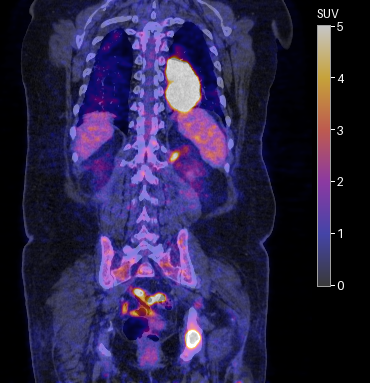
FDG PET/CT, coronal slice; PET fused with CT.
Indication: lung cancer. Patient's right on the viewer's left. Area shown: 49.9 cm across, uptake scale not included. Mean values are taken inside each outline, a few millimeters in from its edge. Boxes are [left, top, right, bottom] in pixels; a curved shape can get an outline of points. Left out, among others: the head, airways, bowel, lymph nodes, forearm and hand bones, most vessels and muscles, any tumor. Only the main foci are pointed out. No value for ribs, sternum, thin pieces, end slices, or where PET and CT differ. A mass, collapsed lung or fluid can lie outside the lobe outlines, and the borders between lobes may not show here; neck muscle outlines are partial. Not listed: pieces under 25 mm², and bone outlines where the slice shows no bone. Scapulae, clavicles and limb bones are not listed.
The plane lies in the back part of the trunk.
[{"structure": "liver", "location": "[76, 112, 112, 159]", "uptake": "SUVmean 2.0"}, {"structure": "left lower lobe", "location": "outline 176,33 193,46 207,51 213,65 213,75 217,85 217,98 223,118 213,111 199,107 203,95 202,82 199,74 186,58 183,48 175,44 173,53 169,53 169,47 173,43 174,34", "uptake": "SUVmean 0.7, well below the liver"}, {"structure": "right lower lobe", "location": "[80, 39, 131, 131]", "uptake": "SUVmean 1.0, below the liver"}, {"structure": "left upper lobe", "location": "[176, 22, 206, 49]"}, {"structure": "right upper lobe", "location": "outline 117,30 121,30 121,32 125,34 123,35 123,37 125,38 109,47 108,47 110,46 110,44 107,41 105,41 104,43 101,44 100,46 101,49 98,50 103,39 108,33 114,32"}, {"structure": "spleen", "location": "[177, 109, 225, 167]", "uptake": "SUVmean 2.3, above the liver"}, {"structure": "left deep back muscles", "location": "[149, 175, 182, 234] and [157, 0, 173, 21]", "uptake": "SUVmean 0.8"}, {"structure": "right deep back muscles", "location": "[102, 177, 139, 245] and [130, 0, 151, 25]", "uptake": "SUVmean 0.7"}, {"structure": "left gluteus maximus", "location": "[214, 259, 248, 321]", "uptake": "SUVmean 0.5"}, {"structure": "right gluteus maximus", "location": "[51, 254, 97, 382]", "uptake": "SUVmean 0.5"}, {"structure": "left gluteus medius", "location": "[188, 234, 208, 294]", "uptake": "SUVmean 0.6"}, {"structure": "right gluteus medius", "location": "[94, 242, 100, 270]"}, {"structure": "left hip bone", "location": "[176, 228, 195, 286] and [180, 308, 201, 360]", "uptake": "SUVmean 1.9 outside the focus"}, {"structure": "right hip bone", "location": "[99, 236, 112, 288] and [97, 343, 109, 354]", "uptake": "SUVmean 1.9"}, {"structure": "sacrum", "location": "[110, 254, 140, 285] and outline 169,248 168,262 171,266 180,268 178,272 179,282 166,276 157,262 148,256 148,254 158,254 159,252 163,254 and [134, 264, 154, 276]", "uptake": "SUVmean 2.2"}, {"structure": "vertebrae (parts of 16 levels)", "location": "[153, 1, 154, 6] and [151, 11, 154, 18] and [133, 15, 137, 21] and [164, 17, 171, 25] and [143, 22, 160, 30] and [135, 31, 149, 41] and [154, 32, 165, 41] and [141, 40, 146, 50] and [155, 41, 160, 51] and [143, 59, 144, 65] and [155, 59, 157, 71] and [141, 76, 143, 81] and [154, 76, 156, 84] and [140, 89, 142, 96] and [154, 89, 156, 97] and [138, 102, 143, 115] and [154, 102, 156, 113] and [135, 117, 143, 137] and [150, 117, 157, 133] and [132, 137, 158, 161] and [153, 155, 166, 168] and [129, 156, 135, 167] and [121, 160, 125, 165] and [136, 166, 152, 182] and [131, 175, 135, 182] and [153, 176, 157, 183] and [140, 185, 148, 199] and [154, 198, 156, 203] and [136, 207, 148, 221] and [134, 226, 154, 241] and [124, 241, 160, 253]", "uptake": "SUVmean 1.5"}, {"structure": "right ribs", "location": "[102, 17, 129, 25] and [124, 28, 135, 33] and [93, 36, 103, 43] and [132, 39, 139, 48] and [86, 53, 95, 60] and [135, 55, 141, 64] and [83, 68, 91, 75] and [134, 69, 140, 79] and [133, 84, 139, 93] and [80, 85, 86, 94] and [131, 102, 136, 110] and [74, 104, 79, 114] and [129, 121, 133, 126] and [70, 126, 75, 138] and [122, 144, 129, 150] and [73, 152, 76, 161]"}, {"structure": "left ribs", "location": "[172, 17, 184, 23] and [202, 28, 211, 38] and [166, 30, 172, 36] and [160, 42, 167, 50] and [209, 46, 215, 54] and [158, 56, 164, 65] and [214, 61, 219, 70] and [158, 71, 162, 80] and [216, 77, 222, 86] and [158, 86, 162, 95] and [219, 95, 224, 106] and [158, 102, 163, 111] and [225, 116, 229, 125] and [159, 121, 163, 127] and [228, 139, 231, 148] and [161, 146, 165, 151] and [224, 162, 228, 170]"}]
An area of increased uptake lies in the chest, left of the midline, next to the left lower lobe and the spleen, covering [165, 56, 200, 111]; peak above SUV 5, the top of the scale. Focal uptake in the left hip bone, at [185, 329, 199, 347]: peak above SUV 5, the top of the scale.
There is increased uptake at [146, 293, 164, 303], [133, 289, 143, 296] and [171, 152, 177, 159] (highest among them: peak above SUV 5, the top of the scale).